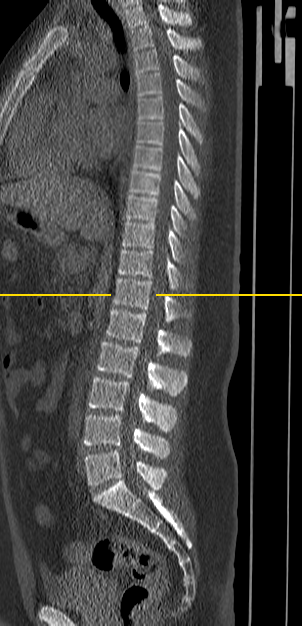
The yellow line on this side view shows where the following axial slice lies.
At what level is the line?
The line runs through the body of T12.
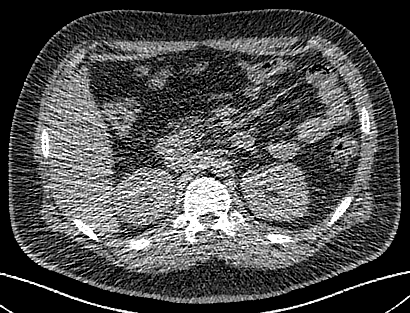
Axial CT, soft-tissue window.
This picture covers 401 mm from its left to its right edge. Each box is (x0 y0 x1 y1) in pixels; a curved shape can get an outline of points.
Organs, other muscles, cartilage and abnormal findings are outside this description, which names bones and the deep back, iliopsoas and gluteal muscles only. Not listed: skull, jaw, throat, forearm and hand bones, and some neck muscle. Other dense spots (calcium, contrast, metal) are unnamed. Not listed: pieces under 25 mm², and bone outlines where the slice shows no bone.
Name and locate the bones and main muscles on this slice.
T12 vertebra: (184 177 234 242). Left 9th rib: (361 109 368 132). Left 10th rib at (331 197 350 222). The left 11th rib is at (267 234 288 242). Left 12th rib: (231 213 243 222). Right 9th rib: (43 131 48 155). The right 10th rib is at (74 220 96 239). Right 11th rib: (131 240 148 249). Right 12th rib: (174 215 185 226). The left deep back muscles are at (217 228 294 265). Right deep back muscles at (123 233 206 269).